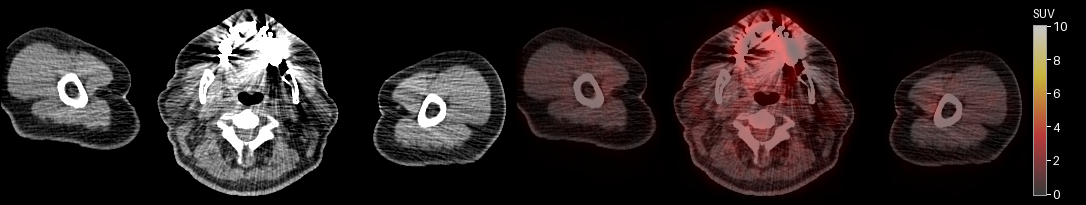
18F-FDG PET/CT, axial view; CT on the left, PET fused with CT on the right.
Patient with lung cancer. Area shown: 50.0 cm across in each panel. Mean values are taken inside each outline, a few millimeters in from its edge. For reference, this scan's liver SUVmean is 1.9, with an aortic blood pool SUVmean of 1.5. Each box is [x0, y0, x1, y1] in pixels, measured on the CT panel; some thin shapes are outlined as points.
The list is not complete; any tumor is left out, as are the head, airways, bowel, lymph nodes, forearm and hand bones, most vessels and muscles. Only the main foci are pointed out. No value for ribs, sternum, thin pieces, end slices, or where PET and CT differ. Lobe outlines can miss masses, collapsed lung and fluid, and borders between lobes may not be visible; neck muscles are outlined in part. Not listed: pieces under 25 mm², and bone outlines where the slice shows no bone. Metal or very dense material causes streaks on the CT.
Level of the upper cervical spine.
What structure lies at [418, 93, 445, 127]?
Left humerus, SUVmean 0.7.
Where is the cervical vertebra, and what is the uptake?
At [221, 110, 257, 127] and outline 268,116 277,122 277,126 268,130 271,137 258,144 252,150 252,156 249,145 243,144 239,163 237,148 224,137 223,128 217,122 225,122 240,141 250,142 269,123; SUVmean 1.6.
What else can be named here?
Right humerus: [57, 72, 86, 107]; SUVmean 0.7
A focus of increased uptake lies at the level of the upper neck, over 4 cm in front of the spine, at [245, 31, 271, 65]; peak SUV 3.8 in this picture. There is a focus of increased uptake at the level of the upper neck, over 4 cm in front of the spine (peak SUV 3.6 in this picture), at [255, 13, 284, 35]. Focal uptake at the level of the upper neck, over 4 cm in front of the spine, at [218, 15, 251, 55]: peak SUV 3.5 in this picture. A focus of increased uptake lies at the level of the upper neck, right of the midline, in front of the spine, at [230, 81, 236, 88]; peak SUV 2.8 in this picture.